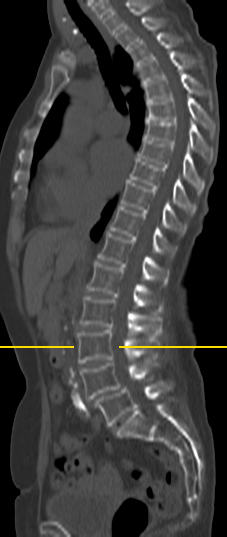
The yellow line on this side view shows where the following axial slice lies.
The line crosses the L3 vertebral body.
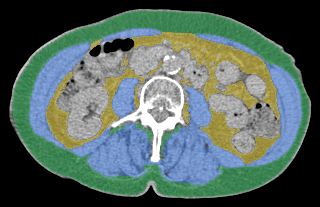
Transverse CT slice, soft-tissue window, with three tissues tinted.
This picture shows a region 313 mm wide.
Tissue areas on this L3 slice:
Green: subcutaneous fat, 115 cm²
Blue: skeletal muscle, 119 cm²
Yellow: visceral fat, 63 cm²